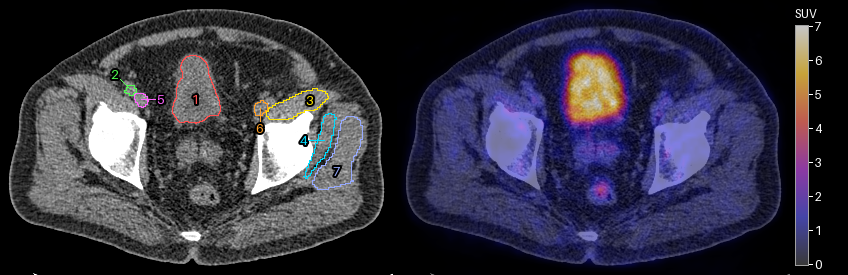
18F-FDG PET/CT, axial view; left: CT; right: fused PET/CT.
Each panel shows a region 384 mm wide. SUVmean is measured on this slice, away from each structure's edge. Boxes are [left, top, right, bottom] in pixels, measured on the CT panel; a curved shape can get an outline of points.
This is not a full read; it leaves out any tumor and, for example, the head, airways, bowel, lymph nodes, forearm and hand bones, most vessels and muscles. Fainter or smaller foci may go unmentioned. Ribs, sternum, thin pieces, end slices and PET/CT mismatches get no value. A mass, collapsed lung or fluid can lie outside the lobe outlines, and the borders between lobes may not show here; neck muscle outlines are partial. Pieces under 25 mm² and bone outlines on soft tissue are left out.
The slice passes through the pelvis.
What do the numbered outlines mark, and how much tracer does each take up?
1: bladder, peak above the display maximum of SUV 7
2: right external iliac or femoral artery
3: left iliopsoas muscle, mean SUV 1.1
4: left gluteus minimus, mean SUV 0.8
5: right external iliac or femoral vein
6: left external iliac or femoral vein
7: left gluteus medius, mean SUV 0.7
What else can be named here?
Left external iliac or femoral artery: [266, 97, 276, 106]
Left gluteus maximus: [223, 182, 357, 247]; mean SUV 0.7
Right gluteus maximus: [34, 163, 162, 244]; mean SUV 0.6
Right gluteus medius: [37, 110, 79, 176]; mean SUV 0.8
Right gluteus minimus: outline 71,110 76,114 77,129 90,151 94,167 84,161 80,151 67,138 66,117; mean SUV 0.9
Right iliopsoas muscle: [83, 77, 134, 110]; mean SUV 1.1
Left iliac bone and acetabulum: [252, 111, 311, 193]; mean SUV 1.2
Right iliac bone and acetabulum: [91, 102, 145, 189]; mean SUV 1.1
Coccyx or lowest sacrum: [181, 231, 200, 239]